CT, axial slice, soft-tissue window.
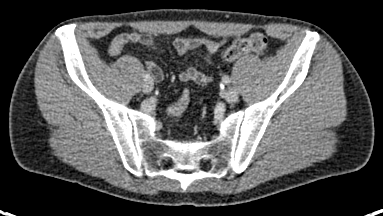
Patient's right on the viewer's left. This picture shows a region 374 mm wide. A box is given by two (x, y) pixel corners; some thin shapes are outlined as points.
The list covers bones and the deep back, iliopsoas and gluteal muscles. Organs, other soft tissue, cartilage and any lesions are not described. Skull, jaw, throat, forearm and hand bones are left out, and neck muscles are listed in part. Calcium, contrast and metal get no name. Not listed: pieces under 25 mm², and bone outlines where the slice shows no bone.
The slice passes through the pelvis.
Left iliac bone: outline (307, 31) (318, 34) (318, 39) (310, 53) (303, 81) (270, 114) (246, 167) (241, 172) (234, 172) (233, 159) (244, 119) (240, 114) (269, 97) (281, 84). Right iliac bone at outline (71, 23) (75, 25) (73, 36) (87, 76) (105, 96) (129, 110) (127, 118) (139, 159) (138, 175) (125, 167) (102, 108) (68, 72) (62, 42) (56, 31). Sacrum: (130, 111)-(241, 189). The left paraspinal muscles are at (196, 180)-(219, 192). The right paraspinal muscles are at (147, 176)-(178, 190). Left gluteus maximus: outline (319, 134) (333, 137) (333, 147) (327, 155) (270, 176) (255, 186) (246, 189) (234, 186) (265, 154) (300, 144). Right gluteus maximus: outline (53, 130) (73, 134) (106, 153) (136, 180) (138, 187) (120, 186) (60, 156) (48, 141) (48, 134). Left gluteus medius at outline (330, 54) (336, 57) (340, 68) (340, 116) (324, 126) (291, 133) (260, 150) (260, 142) (271, 125) (313, 86). Right gluteus medius: (34, 63)-(112, 147). Left gluteus minimus at outline (316, 43) (321, 43) (326, 50) (320, 75) (306, 92) (282, 106) (307, 75). Right gluteus minimus: outline (54, 43) (59, 45) (67, 72) (92, 102) (80, 98) (65, 86) (54, 66). The left iliopsoas muscle is at (231, 34)-(303, 102). Right iliopsoas muscle at (80, 43)-(141, 101).